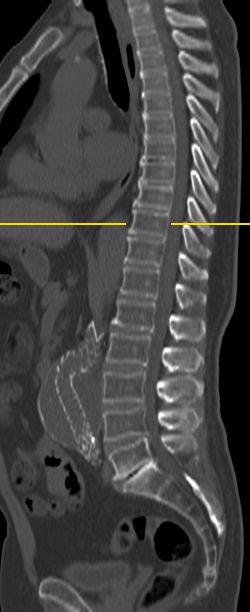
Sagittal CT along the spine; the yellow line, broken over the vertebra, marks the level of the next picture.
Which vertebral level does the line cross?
The line crosses the T10 vertebral body.
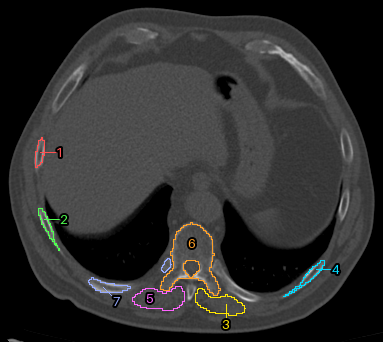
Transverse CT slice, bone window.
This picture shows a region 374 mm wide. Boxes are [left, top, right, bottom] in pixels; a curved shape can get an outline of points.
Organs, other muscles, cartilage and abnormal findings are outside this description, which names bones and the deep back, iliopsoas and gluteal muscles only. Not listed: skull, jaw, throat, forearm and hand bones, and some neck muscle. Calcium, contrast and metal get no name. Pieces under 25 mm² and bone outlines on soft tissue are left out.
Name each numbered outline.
1: right 8th rib
2: right 9th rib
3: left deep back muscles
4: left 9th rib
5: right deep back muscles
6: T10 vertebra
7: right 10th rib
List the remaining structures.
Part of T9: [186, 284, 195, 299]
Left 6th rib: outline 288,54 310,69 311,73 321,83 322,90 319,85 314,87 306,81 299,69 288,61
Left 7th rib: [340, 128, 351, 159]
Left 8th rib: [339, 189, 348, 219]
Left 10th rib: outline 215,260 237,286 261,299 246,301 228,290 213,270
Right 7th rib: outline 81,63 85,65 82,76 65,101 55,110 52,105 61,86